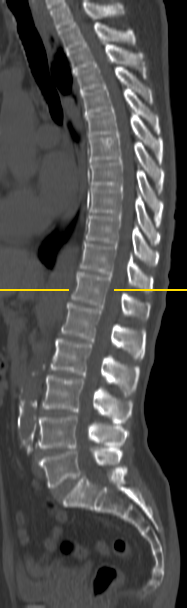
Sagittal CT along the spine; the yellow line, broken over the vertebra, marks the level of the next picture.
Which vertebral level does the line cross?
The slice is at T12.
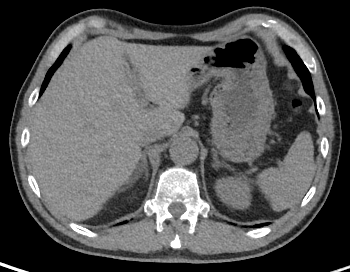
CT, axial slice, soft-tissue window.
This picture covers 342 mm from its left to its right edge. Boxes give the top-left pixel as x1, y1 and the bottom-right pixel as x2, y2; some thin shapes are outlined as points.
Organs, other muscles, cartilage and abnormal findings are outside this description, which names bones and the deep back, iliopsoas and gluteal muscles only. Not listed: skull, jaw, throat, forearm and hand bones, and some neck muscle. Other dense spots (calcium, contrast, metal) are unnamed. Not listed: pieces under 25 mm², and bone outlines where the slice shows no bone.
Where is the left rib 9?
At x1=321 y1=138 x2=327 y2=156.
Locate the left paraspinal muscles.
At x1=182 y1=224 x2=247 y2=251.
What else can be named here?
Left rib 12: x1=201 y1=203 x2=208 y2=215
Right rib 12: x1=145 y1=201 x2=153 y2=214
Right paraspinal muscles: x1=107 y1=223 x2=170 y2=248
Right rib 11: x1=71 y1=224 x2=94 y2=236
Left rib 7: x1=307 y1=63 x2=315 y2=72
Left rib 11: x1=247 y1=228 x2=269 y2=237
Right rib 8: x1=29 y1=89 x2=37 y2=105
T12: x1=152 y1=169 x2=201 y2=232
Right rib 10: x1=28 y1=176 x2=39 y2=196
Right rib 9: x1=22 y1=129 x2=28 y2=145
Left rib 8: x1=317 y1=98 x2=324 y2=114
Left rib 10: x1=302 y1=188 x2=314 y2=205
Part of T11: x1=171 y1=237 x2=179 y2=247